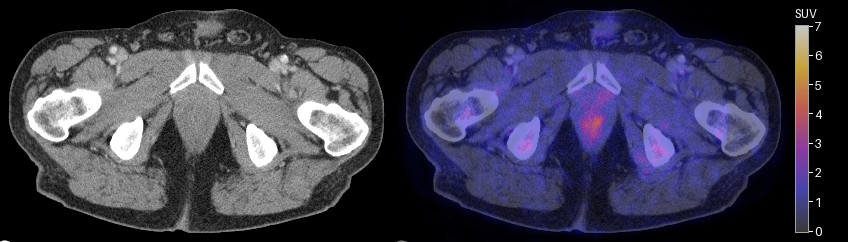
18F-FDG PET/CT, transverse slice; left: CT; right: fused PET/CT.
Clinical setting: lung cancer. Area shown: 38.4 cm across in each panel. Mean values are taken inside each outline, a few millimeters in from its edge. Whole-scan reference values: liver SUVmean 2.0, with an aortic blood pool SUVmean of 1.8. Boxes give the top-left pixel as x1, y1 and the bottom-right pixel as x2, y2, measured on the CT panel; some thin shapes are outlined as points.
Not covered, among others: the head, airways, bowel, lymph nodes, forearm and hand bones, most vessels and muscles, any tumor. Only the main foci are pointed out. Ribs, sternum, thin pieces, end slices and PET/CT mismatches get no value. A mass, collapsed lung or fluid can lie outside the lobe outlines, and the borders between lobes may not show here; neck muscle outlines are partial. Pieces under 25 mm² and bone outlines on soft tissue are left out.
Pelvis.
| Structure | Location | Uptake |
|---|---|---|
| left gluteus maximus | x1=215 y1=160 x2=335 y2=213 | SUVmean 0.7 |
| right gluteus maximus | x1=50 y1=147 x2=163 y2=208 | SUVmean 0.7 |
| left iliopsoas | x1=292 y1=71 x2=324 y2=97 | SUVmean 0.7 |
| right iliopsoas | x1=74 y1=58 x2=107 y2=82 | SUVmean 0.9 |
| left ischium | x1=247 y1=124 x2=277 y2=166 | SUVmean 1.9 |
| left pubic bone | x1=199 y1=61 x2=223 y2=94 | SUVmean 1.5 |
| right ischium | x1=110 y1=117 x2=143 y2=159 | SUVmean 1.7 |
| right pubic bone | x1=170 y1=64 x2=195 y2=93 | SUVmean 1.4 |
| left femur | x1=297 y1=101 x2=367 y2=155 | SUVmean 0.9 |
| right femur | x1=27 y1=89 x2=102 y2=141 | SUVmean 0.9 |